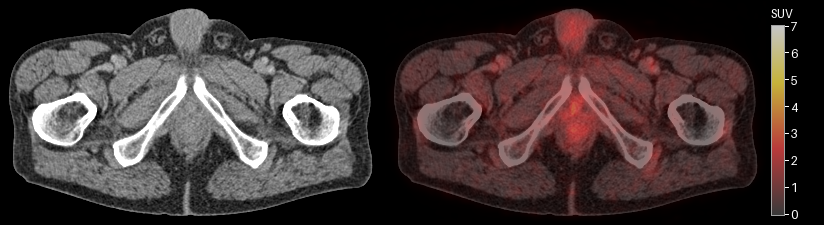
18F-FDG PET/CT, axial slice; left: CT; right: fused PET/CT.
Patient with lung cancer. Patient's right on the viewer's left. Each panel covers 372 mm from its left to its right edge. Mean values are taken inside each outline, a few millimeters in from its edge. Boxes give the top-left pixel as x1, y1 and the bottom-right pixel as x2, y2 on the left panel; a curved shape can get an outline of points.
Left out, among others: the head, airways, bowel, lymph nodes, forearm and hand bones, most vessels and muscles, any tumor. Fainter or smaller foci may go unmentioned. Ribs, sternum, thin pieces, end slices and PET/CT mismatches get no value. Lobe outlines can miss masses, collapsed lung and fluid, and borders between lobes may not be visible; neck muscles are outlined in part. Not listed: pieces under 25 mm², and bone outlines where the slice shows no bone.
Pelvis.
[{"structure": "left gluteus maximus", "location": "x1=211 y1=147 x2=349 y2=198", "uptake": "SUVmean 0.5"}, {"structure": "right gluteus maximus", "location": "x1=36 y1=148 x2=167 y2=197", "uptake": "SUVmean 0.5"}, {"structure": "left iliopsoas", "location": "x1=273 y1=76 x2=300 y2=98", "uptake": "SUVmean 0.9"}, {"structure": "right iliopsoas", "location": "x1=79 y1=73 x2=102 y2=96", "uptake": "SUVmean 1.0"}, {"structure": "left ischium and pubic bone", "location": "outline 197,76 202,78 205,88 238,130 267,144 267,155 256,168 241,160 231,139 195,94", "uptake": "SUVmean 0.8"}, {"structure": "right ischium and pubic bone", "location": "outline 180,78 184,78 184,94 151,136 142,157 133,165 120,165 112,148 114,142 139,132 174,91", "uptake": "SUVmean 0.8"}, {"structure": "left femur", "location": "x1=282 y1=94 x2=340 y2=145", "uptake": "SUVmean 0.4"}, {"structure": "right femur", "location": "x1=32 y1=92 x2=96 y2=145", "uptake": "SUVmean 0.4"}]